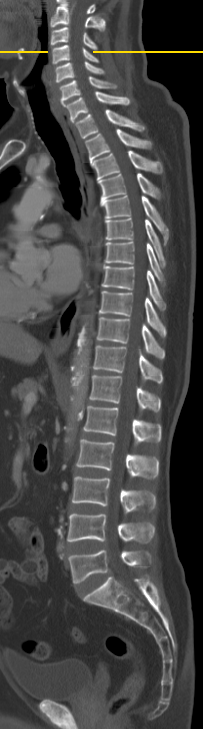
Sagittal CT along the spine; the yellow line, broken over the vertebra, marks the level of the next picture.
Level: C4.
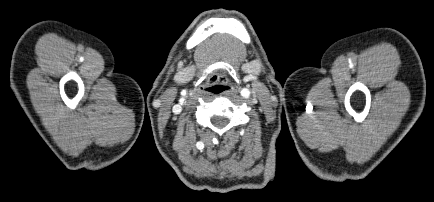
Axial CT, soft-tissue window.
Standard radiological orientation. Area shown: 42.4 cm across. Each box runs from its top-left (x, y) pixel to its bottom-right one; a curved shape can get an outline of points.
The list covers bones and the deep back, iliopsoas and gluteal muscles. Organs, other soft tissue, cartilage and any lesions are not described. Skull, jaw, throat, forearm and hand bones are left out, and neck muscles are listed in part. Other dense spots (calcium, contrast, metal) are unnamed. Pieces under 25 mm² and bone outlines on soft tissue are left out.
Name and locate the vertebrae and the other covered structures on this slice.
C4: (195, 98) to (250, 134). Left humerus: (345, 82) to (370, 123). Right humerus: (60, 72) to (83, 109).